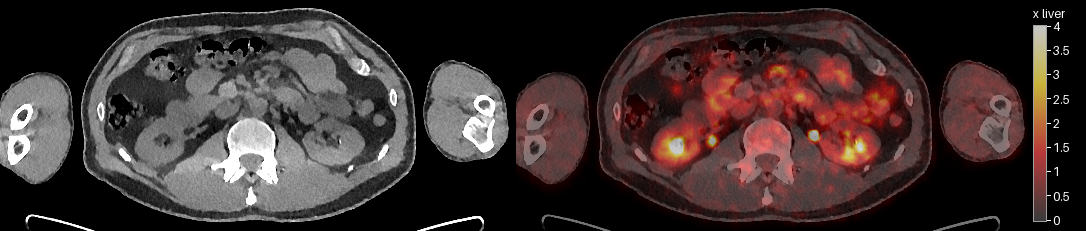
PET/CT with FDG, transverse slice; CT on the left, PET fused with CT on the right.
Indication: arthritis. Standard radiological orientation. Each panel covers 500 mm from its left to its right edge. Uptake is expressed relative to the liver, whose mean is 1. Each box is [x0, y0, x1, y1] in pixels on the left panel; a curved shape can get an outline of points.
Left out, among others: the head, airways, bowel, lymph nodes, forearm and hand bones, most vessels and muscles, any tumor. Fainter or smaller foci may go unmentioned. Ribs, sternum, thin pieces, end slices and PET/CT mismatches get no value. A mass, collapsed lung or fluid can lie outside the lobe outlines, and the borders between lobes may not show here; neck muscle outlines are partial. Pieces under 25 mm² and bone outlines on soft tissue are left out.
The slice passes through the abdomen.
On this slice:
- Left kidney: [302, 120, 364, 163]; about 1.7 x liver
- Right kidney: [135, 118, 183, 163]; about 2.0 x liver
- Aorta: [249, 98, 268, 115]; about 1.0 x liver
- IVC: [215, 101, 238, 119]; about 1.1 x liver
- Left paraspinal muscles: [260, 171, 344, 209]; about 0.3 x liver
- Right paraspinal muscles: [167, 173, 243, 209]; about 0.3 x liver
- Left psoas muscle: [277, 128, 302, 161]; about 0.3 x liver
- Right psoas muscle: [201, 133, 225, 158]; about 0.3 x liver
- Vertebrae (parts of two levels): [212, 120, 287, 183] and [233, 170, 241, 180] and [258, 172, 271, 182] and [247, 192, 255, 203]; about 1.0 x liver
- Right ribs: [97, 104, 103, 120] and [120, 150, 130, 161]
- Left ribs: [357, 61, 370, 75] and [391, 90, 396, 106] and [378, 145, 387, 160]
On PET there is increased uptake at [292, 130, 303, 141], [325, 137, 350, 161] and [328, 131, 333, 136], in or next to the left kidney (brightest of these: peak above the display maximum of 4 x liver). Increased uptake in or close to the right kidney lies at [145, 136, 173, 159]; peak above the display maximum of 4 x liver.
There is also increased uptake at [191, 135, 200, 146] (peak above the display maximum of 4 x liver).